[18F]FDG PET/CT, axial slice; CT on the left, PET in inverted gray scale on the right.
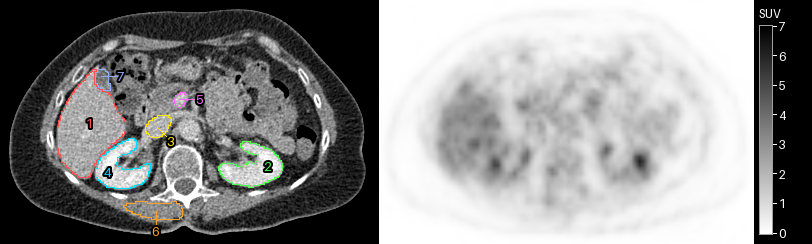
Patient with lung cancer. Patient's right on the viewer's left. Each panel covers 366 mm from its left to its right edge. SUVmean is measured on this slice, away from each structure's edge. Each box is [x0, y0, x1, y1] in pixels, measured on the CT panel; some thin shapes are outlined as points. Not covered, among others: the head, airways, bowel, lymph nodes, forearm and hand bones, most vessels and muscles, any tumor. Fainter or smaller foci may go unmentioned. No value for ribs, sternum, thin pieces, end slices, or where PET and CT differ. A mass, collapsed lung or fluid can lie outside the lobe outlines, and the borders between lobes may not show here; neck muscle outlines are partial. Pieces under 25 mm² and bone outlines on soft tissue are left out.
Abdomen.
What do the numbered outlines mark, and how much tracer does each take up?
1: liver, SUVmean about 2.9
2: left kidney, SUVmean about 2.8
3: inferior vena cava, SUVmean about 2.1
4: right kidney, SUVmean about 2.8
5: portal and splenic vein
6: right deep back muscles, SUVmean about 1.0
7: gallbladder, SUVmean about 1.4
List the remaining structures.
Pancreas: [151, 83, 187, 113]; SUVmean about 2.1
Stomach: [165, 58, 202, 79]; SUVmean about 1.3
Aorta: [177, 118, 199, 139]; SUVmean about 2.1
Left deep back muscles: [192, 194, 247, 219]; SUVmean about 0.9
Left psoas: [208, 163, 214, 180]
Right psoas: [154, 172, 159, 184]
Vertebra: [152, 144, 216, 207]; SUVmean about 2.2
Right ribs: [72, 68, 82, 80] and [57, 91, 62, 105] and [48, 131, 53, 147] and [65, 172, 77, 182] and [111, 192, 124, 197]
Left ribs: [299, 69, 308, 82] and [314, 94, 321, 107] and [322, 131, 328, 150] and [291, 174, 307, 188] and [251, 191, 264, 194]
On PET there is increased uptake at [256, 155, 266, 169], in or next to the left kidney (peak SUV 6.1 in this picture). Increased uptake in or close to the right kidney lies at [113, 159, 120, 169]; peak SUV 5.0 in this picture.